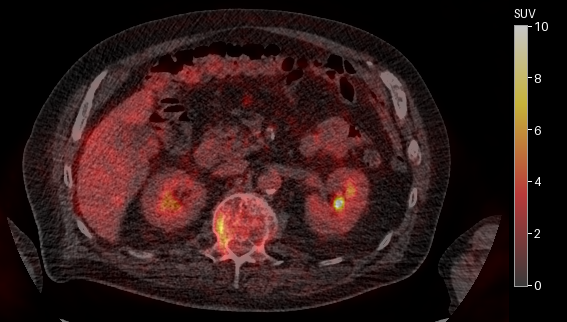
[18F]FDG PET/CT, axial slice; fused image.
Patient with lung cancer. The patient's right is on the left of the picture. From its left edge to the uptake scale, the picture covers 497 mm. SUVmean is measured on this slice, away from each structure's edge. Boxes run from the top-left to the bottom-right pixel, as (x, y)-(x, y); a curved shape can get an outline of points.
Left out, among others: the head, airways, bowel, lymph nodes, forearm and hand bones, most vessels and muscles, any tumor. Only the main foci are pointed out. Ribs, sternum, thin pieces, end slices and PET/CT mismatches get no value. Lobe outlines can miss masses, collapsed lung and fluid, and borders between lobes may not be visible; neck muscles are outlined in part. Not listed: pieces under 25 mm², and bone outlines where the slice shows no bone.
The slice passes through the abdomen.
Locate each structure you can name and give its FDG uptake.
| Structure | Location | Uptake |
|---|---|---|
| gallbladder | (121, 123)-(157, 154) | SUVmean 1.5, below the liver |
| left kidney | (304, 168)-(368, 234) | SUVmean 2.5, similar to the liver |
| right kidney | (141, 169)-(206, 228) | SUVmean 2.2, similar to the liver |
| liver | (76, 89)-(152, 242) | SUVmean 2.3 |
| pancreas | (216, 125)-(258, 159) | SUVmean 1.3, below the liver |
| aorta | (258, 171)-(281, 193) | SUVmean 1.8, below the liver |
| inferior vena cava | (219, 160)-(248, 174) | SUVmean 1.6, below the liver |
| left deep back muscles | (244, 262)-(323, 296) | SUVmean 0.7 |
| right deep back muscles | (165, 258)-(231, 287) | SUVmean 0.5 |
| right psoas | (202, 225)-(206, 234) | - |
| vertebra | (199, 194)-(281, 287) | SUVmean 2.4 outside the focus |
| right ribs | (73, 108)-(86, 139) and (64, 165)-(71, 185) and (76, 220)-(91, 236) and (129, 251)-(151, 256) | - |
| left ribs | (409, 140)-(420, 162) and (409, 188)-(415, 207) and (378, 234)-(391, 248) and (322, 257)-(342, 264) | - |
Increased uptake in or close to the left kidney lies at (332, 182)-(355, 212); peak above SUV 10, the top of the scale. On PET there is increased uptake at (160, 191)-(180, 210), in or next to the right kidney (peak SUV 5.3 in this picture).
There is a focus of increased uptake in the spine (peak SUV 7.2 in this picture), at (215, 212)-(234, 251).